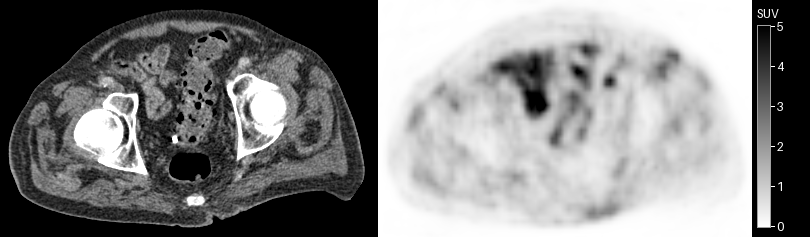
18F-FDG PET/CT, axial slice; left: CT; right: PET, darker meaning more uptake.
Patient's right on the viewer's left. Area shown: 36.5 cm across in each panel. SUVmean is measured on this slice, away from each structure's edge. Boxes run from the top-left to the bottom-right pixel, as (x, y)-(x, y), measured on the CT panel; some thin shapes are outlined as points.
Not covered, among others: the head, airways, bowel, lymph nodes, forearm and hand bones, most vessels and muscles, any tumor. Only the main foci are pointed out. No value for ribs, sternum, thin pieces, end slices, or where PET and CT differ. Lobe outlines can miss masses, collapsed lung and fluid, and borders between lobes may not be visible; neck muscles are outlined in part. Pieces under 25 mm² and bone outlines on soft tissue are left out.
The slice passes through the pelvis.
| Structure | Location | Uptake |
|---|---|---|
| left external iliac or femoral artery | (240, 56)-(251, 66) | - |
| right external iliac or femoral artery | (98, 76)-(112, 86) | - |
| left external iliac or femoral vein | (230, 66)-(243, 77) | - |
| right external iliac or femoral vein | (109, 83)-(122, 91) | - |
| left gluteus maximus | outline (334, 147) (342, 152) (343, 157) (342, 168) (337, 171) (280, 180) (242, 197) (226, 194) (230, 186) (250, 173) (281, 161) (317, 157) | mean SUV 1.0 |
| right gluteus maximus | (66, 181)-(171, 212) | mean SUV 0.9 |
| left gluteus medius | (301, 104)-(329, 154) | mean SUV 1.1 |
| right gluteus medius | (40, 150)-(60, 177) | - |
| left gluteus minimus | (289, 92)-(317, 139) | mean SUV 1.5 |
| right gluteus minimus | (56, 157)-(68, 166) | - |
| left iliopsoas muscle | (255, 55)-(296, 79) | mean SUV 2.1 |
| right iliopsoas muscle | (63, 87)-(96, 105) | mean SUV 1.6 |
| left pelvic bone around the acetabulum | (226, 73)-(282, 159) | mean SUV 0.9 |
| right pelvic bone around the acetabulum | (100, 92)-(146, 174) | mean SUV 0.9 |
| coccyx or lowest sacrum | (187, 197)-(203, 205) | - |
| left femur | (249, 90)-(287, 126) | mean SUV 0.5 |
| right femur | (73, 108)-(123, 157) | mean SUV 0.6 |
There is also increased uptake at (147, 89)-(168, 111), (150, 58)-(161, 76) and (197, 68)-(204, 74) (brightest of these: peak above the display maximum of SUV 5), outside the named organs.